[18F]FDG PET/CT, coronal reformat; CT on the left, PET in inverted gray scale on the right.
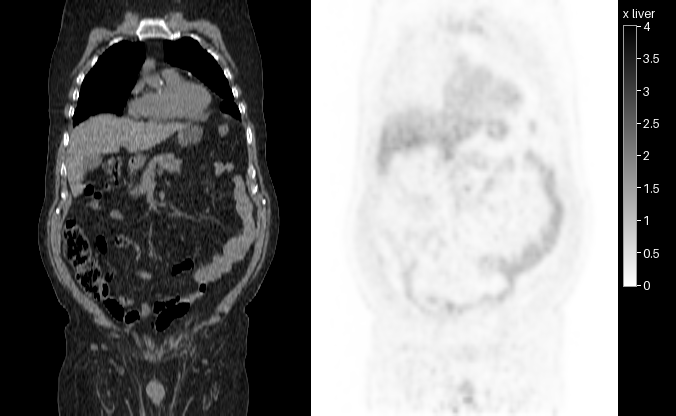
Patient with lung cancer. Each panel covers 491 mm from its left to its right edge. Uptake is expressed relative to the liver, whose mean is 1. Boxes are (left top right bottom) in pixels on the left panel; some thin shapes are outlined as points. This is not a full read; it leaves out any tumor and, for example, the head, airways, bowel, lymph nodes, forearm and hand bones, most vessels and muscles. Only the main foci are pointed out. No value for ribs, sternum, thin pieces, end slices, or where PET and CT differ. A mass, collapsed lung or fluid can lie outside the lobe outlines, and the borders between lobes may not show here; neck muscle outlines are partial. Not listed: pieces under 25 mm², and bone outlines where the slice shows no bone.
The plane lies in the front part of the trunk.
Outlined structures:
Gallbladder: (84 153 102 171); mean uptake 0.3 times the liver's
Liver: outline 106,113 109,116 115,116 116,119 130,119 131,122 158,122 159,125 165,125 166,122 181,122 184,127 174,130 170,137 160,140 150,149 136,149 135,152 129,152 125,146 120,146 117,152 91,152 90,155 84,155 83,177 80,181 80,184 83,185 83,190 78,196 73,196 67,180 67,160 69,159 67,150 69,149 71,131 80,122 86,122 87,119 92,119 93,116 105,116; mean uptake on this slice 0.9 times the whole liver's mean
Right lower lobe: (86 106 109 118)
Right middle lobe: (73 84 130 124); mean uptake 0.3 times the liver's
Left upper lobe: outline 182,38 192,38 193,41 197,41 200,49 206,50 215,59 233,94 233,102 236,103 239,109 239,118 236,115 232,115 231,112 223,112 221,103 224,97 212,90 209,83 204,83 197,74 193,74 188,68 180,68 179,65 171,65 168,62 164,41 181,41; mean uptake 0.2 times the liver's
Right upper lobe: (82 41 143 87); mean uptake 0.2 times the liver's
Pancreas: outline 160,153 170,153 171,156 176,156 177,160 181,160 179,174 176,171 167,171 166,168 163,168 160,174 157,174 156,171 153,175 153,180 149,181 145,193 139,193 138,196 130,196 130,191 136,185 141,184 143,172 146,171 150,160 153,159 153,156 159,156; mean uptake 0.5 times the liver's
Stomach: (177 125 202 146) and (136 156 143 162); mean uptake 0.6 times the liver's
Myocardium: (169 81 211 118); mean uptake 0.5 times the liver's
Right atrium: (127 81 148 118); mean uptake 0.6 times the liver's
Left ventricle: (180 88 206 112); mean uptake 0.7 times the liver's
Right ventricle: (147 72 182 124); mean uptake 0.7 times the liver's
Aorta: (142 59 159 87)
Pulmonary artery: (162 69 170 74)
Sternum: (136 19 173 37)
Right ribs: (110 38 118 46) and (92 56 96 65) and (77 75 83 83) and (73 91 77 99) and (69 106 73 118) and (64 131 67 146) and (61 163 65 174)
Left ribs: (191 34 198 40) and (208 50 217 58) and (224 69 230 77) and (232 88 237 96) and (239 103 244 112) and (247 128 251 143) and (251 166 254 171)